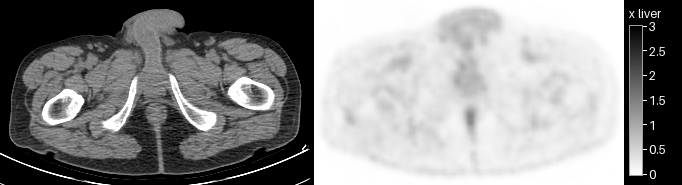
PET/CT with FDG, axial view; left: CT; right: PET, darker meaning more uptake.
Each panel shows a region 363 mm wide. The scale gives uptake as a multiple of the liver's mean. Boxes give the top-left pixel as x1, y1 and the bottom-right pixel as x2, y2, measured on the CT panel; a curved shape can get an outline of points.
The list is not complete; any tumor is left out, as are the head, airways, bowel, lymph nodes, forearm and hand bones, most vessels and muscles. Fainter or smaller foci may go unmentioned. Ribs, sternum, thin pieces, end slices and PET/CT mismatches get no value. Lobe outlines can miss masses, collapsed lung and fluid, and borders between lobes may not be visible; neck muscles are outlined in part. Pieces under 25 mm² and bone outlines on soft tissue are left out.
The slice passes through the pelvis.
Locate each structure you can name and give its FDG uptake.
Anatomy and uptake:
Left gluteus maximus: x1=181 y1=115 x2=277 y2=158; mean uptake 0.3 times the liver's
Right gluteus maximus: x1=35 y1=128 x2=138 y2=157; mean uptake 0.3 times the liver's
Left iliopsoas: x1=224 y1=63 x2=242 y2=78; mean uptake 0.3 times the liver's
Right iliopsoas: x1=66 y1=74 x2=82 y2=89
Left inferior pubic (ischiopubic) ramus and ischium: outline 169,74 174,77 181,94 190,104 215,115 215,121 210,128 202,130 189,122 171,88; mean uptake 0.2 times the liver's
Right inferior pubic (ischiopubic) ramus and ischium: outline 135,77 136,89 123,124 115,131 105,128 103,122 117,114 126,103; mean uptake 0.4 times the liver's
Left femur: x1=229 y1=77 x2=274 y2=109; mean uptake 0.3 times the liver's
Right femur: x1=42 y1=89 x2=83 y2=124; mean uptake 0.4 times the liver's